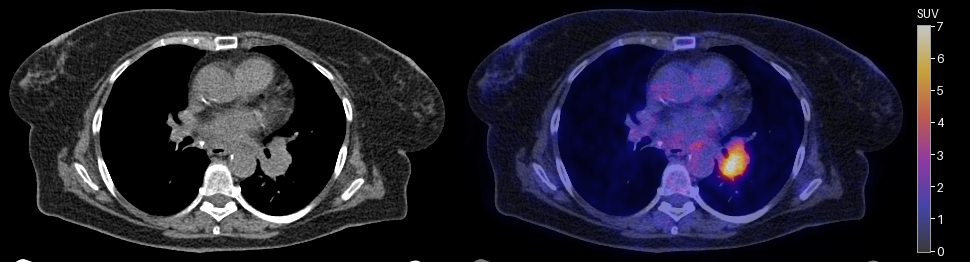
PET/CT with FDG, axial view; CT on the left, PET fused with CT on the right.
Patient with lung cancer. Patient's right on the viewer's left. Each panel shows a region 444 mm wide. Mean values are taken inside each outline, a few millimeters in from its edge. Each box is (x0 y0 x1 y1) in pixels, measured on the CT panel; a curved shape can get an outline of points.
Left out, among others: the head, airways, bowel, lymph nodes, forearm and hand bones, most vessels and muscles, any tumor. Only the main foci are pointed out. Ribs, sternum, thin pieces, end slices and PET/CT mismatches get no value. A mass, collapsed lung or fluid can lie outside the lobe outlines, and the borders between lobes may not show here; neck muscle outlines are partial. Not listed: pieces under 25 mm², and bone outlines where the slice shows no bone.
The slice passes through the chest.
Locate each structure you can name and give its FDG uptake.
Left lower lobe, (242 151 335 215), SUVmean 0.8. The right lower lobe is at (102 139 208 215), SUVmean 0.7. The right middle lobe is at (102 87 185 141), SUVmean 0.6. Left upper lobe, (254 47 344 161), SUVmean 0.6. The right upper lobe is at (102 45 202 119) and (100 128 113 141), SUVmean 0.5. The left atrium is at (208 110 261 141), SUVmean 1.4. The aorta is at (196 67 238 103) and (229 148 256 178), SUVmean 1.7. The junction of the right ventricular outflow tract and the main pulmonary artery is at (239 59 273 90), SUVmean 1.3. The left deep back muscles are at (223 213 261 232), SUVmean 0.9. The right deep back muscles are at (180 213 213 232), SUVmean 1.3. The left scapula is at (343 179 362 197). Right scapula: (76 164 96 188). Sternum at (214 36 237 48). The vertebrae (parts of two levels) are at (203 165 235 196) and (200 205 236 220) and (214 227 219 233), SUVmean 1.7. Right ribs: (157 39 164 46) and (109 62 127 81) and (92 110 101 133) and (99 160 116 196) and (178 190 203 215). Left ribs at (314 64 332 79) and (343 99 352 121) and (334 147 345 178) and outline 242,200 255,210 275,217 292,216 306,208 309,209 295,220 269,221 247,210 247,205.
There is a focus of increased uptake in the chest, left of the midline, next to the left lower lobe (peak above SUV 7, the top of the scale), at (260 142 289 180).